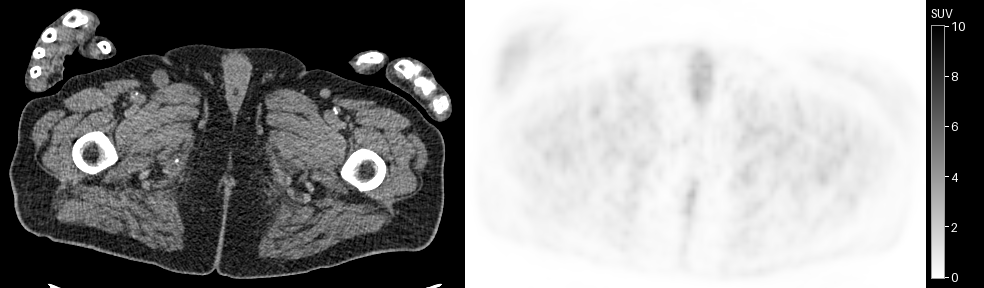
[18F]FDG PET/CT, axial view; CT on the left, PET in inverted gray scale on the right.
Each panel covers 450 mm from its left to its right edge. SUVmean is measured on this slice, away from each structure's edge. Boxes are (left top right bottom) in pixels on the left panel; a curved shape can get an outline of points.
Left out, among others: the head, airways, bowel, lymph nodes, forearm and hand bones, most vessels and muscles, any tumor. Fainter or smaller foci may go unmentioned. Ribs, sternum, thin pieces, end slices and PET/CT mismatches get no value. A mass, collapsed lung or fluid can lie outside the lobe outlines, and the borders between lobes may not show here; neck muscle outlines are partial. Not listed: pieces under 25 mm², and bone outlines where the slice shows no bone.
Level of the upper thighs, below the pelvic bones.
[{"structure": "left gluteus maximus", "location": "(266 204 382 254)", "uptake": "mean SUV 0.6"}, {"structure": "right gluteus maximus", "location": "(61 187 180 248)", "uptake": "mean SUV 0.7"}, {"structure": "left femur", "location": "(341 149 385 190)", "uptake": "mean SUV 1.2"}, {"structure": "right femur", "location": "(72 131 117 173)", "uptake": "mean SUV 1.2"}]